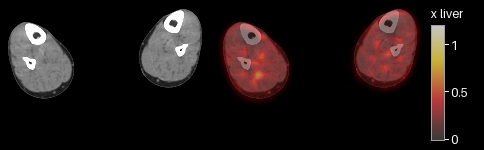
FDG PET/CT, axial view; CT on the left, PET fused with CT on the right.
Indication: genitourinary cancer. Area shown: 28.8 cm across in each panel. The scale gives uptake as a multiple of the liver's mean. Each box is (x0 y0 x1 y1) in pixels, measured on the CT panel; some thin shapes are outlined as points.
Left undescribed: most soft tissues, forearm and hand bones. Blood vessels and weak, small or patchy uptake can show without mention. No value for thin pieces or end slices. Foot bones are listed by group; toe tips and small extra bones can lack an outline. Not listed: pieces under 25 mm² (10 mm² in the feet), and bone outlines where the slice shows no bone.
Lower legs.
Structures:
Left fibula: (176 44 187 56)
Right fibula: (23 57 35 69)
Left tibia: (164 10 183 33); mean uptake 0.1 times the liver's
Right tibia: (25 23 45 44); mean uptake 0.1 times the liver's